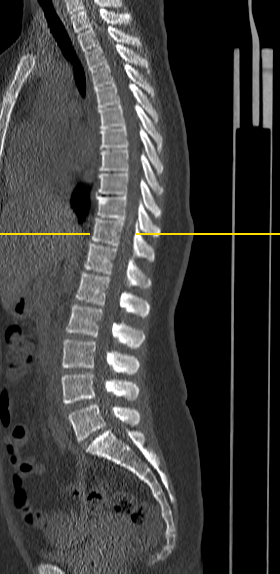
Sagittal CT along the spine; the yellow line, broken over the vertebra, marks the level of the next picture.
Level: T11.
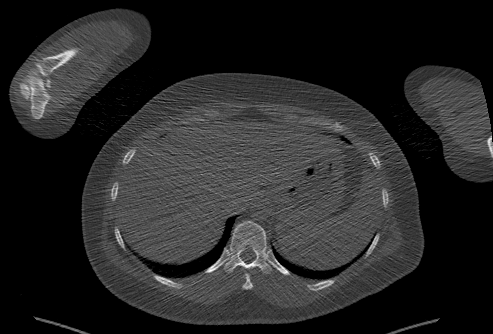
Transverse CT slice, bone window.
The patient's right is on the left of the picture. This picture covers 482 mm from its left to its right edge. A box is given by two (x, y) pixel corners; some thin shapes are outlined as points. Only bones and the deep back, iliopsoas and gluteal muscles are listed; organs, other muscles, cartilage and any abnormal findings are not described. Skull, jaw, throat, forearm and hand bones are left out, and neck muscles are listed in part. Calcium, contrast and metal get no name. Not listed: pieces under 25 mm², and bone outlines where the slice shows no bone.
Structures:
- Part of T10: (244, 273)-(251, 288)
- T11: (224, 221)-(271, 272)
- Left rib 7: (370, 153)-(380, 168)
- Left rib 8: (382, 189)-(387, 206)
- Left rib 9: (366, 234)-(378, 256)
- Left rib 10: (307, 279)-(333, 289)
- Left rib 11: (266, 250)-(289, 274)
- Right rib 7: (123, 149)-(134, 163)
- Right rib 8: (112, 183)-(117, 200)
- Right rib 9: (115, 228)-(123, 247)
- Right rib 10: (154, 275)-(182, 287)
- Right rib 11: (205, 249)-(229, 273)
- Left humerus: (487, 137)-(492, 157)
- Right humerus: (23, 68)-(49, 118)
- Left paraspinal muscles: (253, 272)-(303, 303)
- Right paraspinal muscles: (192, 270)-(242, 299)